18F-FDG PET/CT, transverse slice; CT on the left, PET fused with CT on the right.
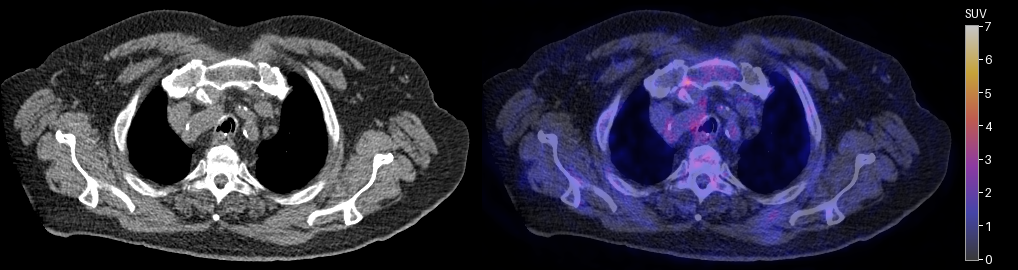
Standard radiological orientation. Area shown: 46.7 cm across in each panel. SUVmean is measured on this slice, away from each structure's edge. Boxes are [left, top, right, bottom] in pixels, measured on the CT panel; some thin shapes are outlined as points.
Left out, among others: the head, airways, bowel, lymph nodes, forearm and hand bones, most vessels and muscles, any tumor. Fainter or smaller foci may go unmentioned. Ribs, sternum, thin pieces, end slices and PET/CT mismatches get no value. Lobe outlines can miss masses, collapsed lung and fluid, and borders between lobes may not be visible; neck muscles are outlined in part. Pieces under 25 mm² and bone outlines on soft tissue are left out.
The slice passes through the thoracic inlet.
[{"structure": "upper lobe of the left lung", "location": "[257, 77, 327, 192]", "uptake": "mean SUV 0.5"}, {"structure": "upper lobe of the right lung", "location": "[127, 91, 191, 184]", "uptake": "mean SUV 0.5"}, {"structure": "left paraspinal muscles", "location": "[223, 194, 260, 219]", "uptake": "mean SUV 0.6"}, {"structure": "right paraspinal muscles", "location": "[175, 189, 214, 219]", "uptake": "mean SUV 0.9"}, {"structure": "right clavicle", "location": "[195, 88, 210, 102]"}, {"structure": "left scapula", "location": "outline 387,153 392,155 392,160 377,169 372,183 355,201 361,215 358,221 346,225 341,211 319,215 311,223 308,221 313,211 333,207 360,190 371,177 374,157", "uptake": "mean SUV 1.0"}, {"structure": "right scapula", "location": "outline 58,131 74,136 75,157 82,169 96,181 102,180 122,191 133,205 131,210 111,189 108,193 108,188 105,190 103,186 98,190 94,206 80,200 87,183 72,160 70,147 57,140", "uptake": "mean SUV 1.1"}, {"structure": "sternum", "location": "[201, 58, 260, 89]"}, {"structure": "vertebrae (parts of two levels)", "location": "[208, 146, 237, 161] and outline 209,163 236,165 237,178 253,189 253,195 231,190 218,201 208,187 189,190 189,185 206,178", "uptake": "mean SUV 1.7"}, {"structure": "right ribs", "location": "[161, 79, 180, 96] and [115, 97, 136, 150] and [187, 162, 204, 179] and outline 126,174 130,174 152,189 158,191 165,189 165,195 152,196 140,192 127,181"}, {"structure": "left ribs", "location": "outline 309,72 319,80 327,94 337,125 336,142 329,133 323,106 and [240, 165, 263, 188] and outline 320,183 322,183 322,187 305,201 293,204 281,204 275,201 278,197 287,199"}]